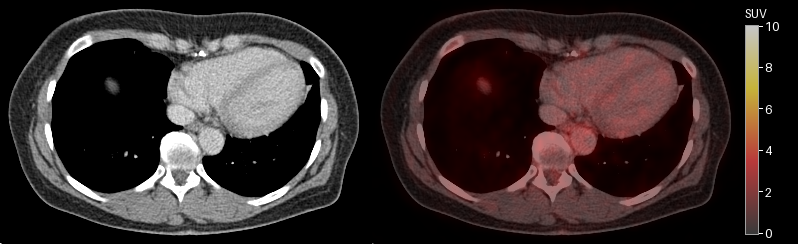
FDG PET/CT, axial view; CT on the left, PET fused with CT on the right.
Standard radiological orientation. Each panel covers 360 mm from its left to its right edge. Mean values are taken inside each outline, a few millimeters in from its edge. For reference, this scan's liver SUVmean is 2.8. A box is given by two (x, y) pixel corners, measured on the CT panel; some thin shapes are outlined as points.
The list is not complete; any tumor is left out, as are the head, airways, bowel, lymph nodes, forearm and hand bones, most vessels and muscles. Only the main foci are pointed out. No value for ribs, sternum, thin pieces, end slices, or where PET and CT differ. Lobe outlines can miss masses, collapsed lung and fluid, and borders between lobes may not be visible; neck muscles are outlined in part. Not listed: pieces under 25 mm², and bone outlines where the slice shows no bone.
The slice passes through the chest.
Outlined structures:
Left lower lobe: (204, 103)-(320, 196); SUVmean 0.5, well below the liver
Right lower lobe: (51, 53)-(181, 192); SUVmean 0.6, well below the liver
Right middle lobe: outline (119, 39) (136, 40) (150, 53) (169, 60) (172, 68) (164, 88) (164, 98) (142, 84) (129, 62) (109, 53) (80, 52) (97, 43); SUVmean 0.5, well below the liver
Left upper lobe: (302, 63)-(320, 104)
Myocardium: outline (278, 57) (297, 62) (303, 71) (306, 88) (301, 104) (286, 122) (272, 130) (237, 132) (217, 112) (217, 100) (231, 83) (254, 66); SUVmean 1.4, below the liver
Right atrium: (168, 74)-(207, 110); SUVmean 1.4, below the liver
Left ventricle: (231, 65)-(297, 121); SUVmean 1.4, below the liver
Right ventricle: (187, 46)-(281, 102); SUVmean 1.4, below the liver
Aorta: (199, 128)-(224, 155); SUVmean 2.0, below the liver
Inferior vena cava: (168, 105)-(193, 124); SUVmean 1.2, below the liver
Left deep back muscles: (184, 190)-(241, 219); SUVmean 0.8
Right deep back muscles: (121, 188)-(175, 219); SUVmean 0.8
Vertebrae (parts of two levels): (161, 133)-(193, 158) and (162, 173)-(173, 182) and (188, 173)-(198, 181) and (161, 180)-(198, 199)
Right ribs: (68, 37)-(89, 56) and (48, 82)-(55, 101) and (45, 125)-(52, 150) and (137, 166)-(164, 189) and (68, 177)-(106, 201)
Left ribs: (311, 59)-(323, 76) and (321, 100)-(326, 121) and (305, 142)-(320, 168) and (196, 165)-(217, 188) and (248, 188)-(286, 204)